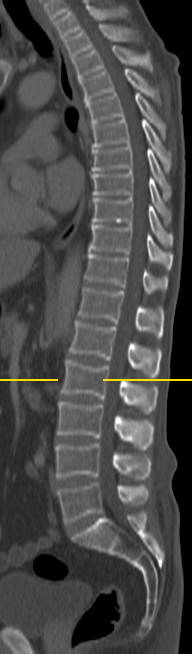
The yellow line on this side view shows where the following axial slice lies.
The line crosses the L2 vertebral body.
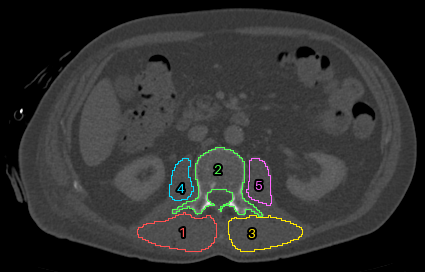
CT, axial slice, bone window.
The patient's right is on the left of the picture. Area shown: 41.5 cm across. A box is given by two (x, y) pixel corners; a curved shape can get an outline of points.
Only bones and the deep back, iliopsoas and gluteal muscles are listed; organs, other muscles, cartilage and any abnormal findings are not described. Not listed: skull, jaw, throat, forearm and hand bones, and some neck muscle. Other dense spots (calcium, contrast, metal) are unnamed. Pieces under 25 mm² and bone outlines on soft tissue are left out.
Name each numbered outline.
1: right deep back muscles
2: L2 vertebra
3: left deep back muscles
4: right psoas
5: left psoas
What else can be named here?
Right 11th rib: (73, 178)-(82, 192)